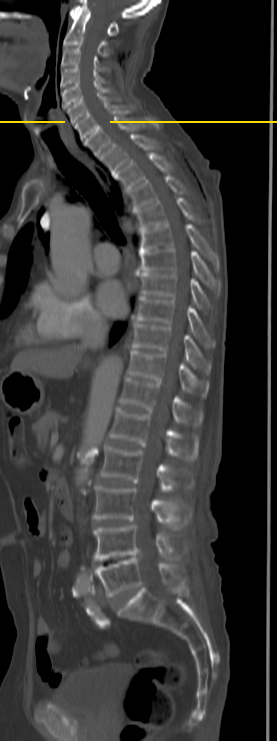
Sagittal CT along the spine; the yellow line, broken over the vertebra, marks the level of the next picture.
The line crosses the C7 vertebral body.
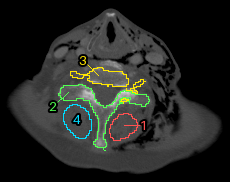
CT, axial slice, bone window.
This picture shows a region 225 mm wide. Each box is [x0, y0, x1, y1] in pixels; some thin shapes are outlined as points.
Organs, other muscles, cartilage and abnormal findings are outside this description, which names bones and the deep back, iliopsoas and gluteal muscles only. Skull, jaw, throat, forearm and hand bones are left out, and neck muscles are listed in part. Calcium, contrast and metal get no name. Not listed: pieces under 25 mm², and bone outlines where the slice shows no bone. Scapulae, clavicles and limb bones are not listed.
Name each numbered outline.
1: left deep back muscles (part)
2: T1 vertebra
3: C7 vertebra
4: right deep back muscles (part)
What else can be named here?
Part of C6: [101, 61, 120, 69]